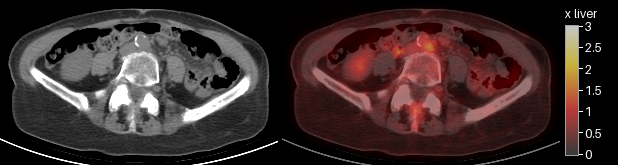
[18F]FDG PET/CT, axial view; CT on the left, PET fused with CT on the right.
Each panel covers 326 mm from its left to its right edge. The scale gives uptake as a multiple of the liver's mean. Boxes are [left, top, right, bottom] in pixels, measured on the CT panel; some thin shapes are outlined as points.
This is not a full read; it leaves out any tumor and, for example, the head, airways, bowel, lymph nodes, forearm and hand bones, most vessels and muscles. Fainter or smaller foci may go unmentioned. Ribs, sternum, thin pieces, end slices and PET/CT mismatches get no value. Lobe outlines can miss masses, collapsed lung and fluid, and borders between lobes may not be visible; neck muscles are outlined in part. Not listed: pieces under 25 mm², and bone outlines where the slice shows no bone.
Level of the iliac crests.
| Structure | Location | Uptake |
|---|---|---|
| right kidney | [60, 54, 89, 80] | - |
| left common iliac artery | [143, 40, 149, 47] | - |
| right common iliac artery | [136, 39, 140, 45] | - |
| left deep back muscles | [138, 112, 179, 135] | mean uptake 0.3 times the liver's |
| right deep back muscles | [89, 101, 126, 132] | mean uptake 0.4 times the liver's |
| left psoas | [166, 56, 184, 81] | mean uptake 0.3 times the liver's |
| right psoas | [91, 52, 113, 74] | mean uptake 0.3 times the liver's |
| left ilium | outline 245,77 249,78 249,84 243,93 198,119 184,121 183,117 188,111 200,108 223,95 | mean uptake 0.5 times the liver's |
| right ilium | outline 32,67 69,91 82,94 87,101 87,110 79,109 43,85 32,75 | mean uptake 0.5 times the liver's |
| vertebrae (parts of two levels) | [116, 52, 158, 85] and [115, 89, 128, 109] and [96, 91, 105, 98] and [145, 94, 158, 114] and [142, 100, 151, 112] | mean uptake 0.7 times the liver's |